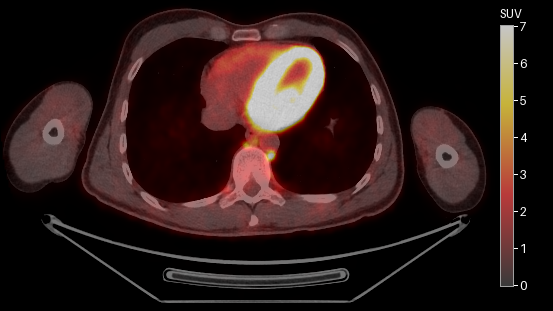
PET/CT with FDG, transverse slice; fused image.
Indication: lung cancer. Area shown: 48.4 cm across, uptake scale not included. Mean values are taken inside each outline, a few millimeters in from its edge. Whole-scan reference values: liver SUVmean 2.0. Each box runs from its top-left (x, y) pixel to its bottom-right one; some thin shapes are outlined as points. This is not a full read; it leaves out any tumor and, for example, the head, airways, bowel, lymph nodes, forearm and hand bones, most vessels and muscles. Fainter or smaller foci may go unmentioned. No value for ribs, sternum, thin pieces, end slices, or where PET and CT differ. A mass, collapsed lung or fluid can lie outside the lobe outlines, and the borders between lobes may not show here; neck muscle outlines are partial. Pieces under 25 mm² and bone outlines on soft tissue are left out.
The slice passes through the chest.
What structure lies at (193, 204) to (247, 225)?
Right deep back muscles, SUVmean 0.8.
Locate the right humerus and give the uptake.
At (43, 119) to (63, 144); SUVmean 0.4.
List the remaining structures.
Left humerus: (436, 144) to (457, 167); SUVmean 0.3
Left lower lobe: (272, 84) to (376, 193); SUVmean 0.5, well below the liver
Vertebrae (parts of two levels): (220, 147) to (284, 207) and (249, 216) to (256, 225); SUVmean 1.7
Left deep back muscles: (257, 202) to (320, 224); SUVmean 0.7
Right ventricle: (218, 43) to (299, 103); SUVmean 2.8, above the liver
Left ventricle: (271, 53) to (319, 113); SUVmean 5.4, well above the liver
Myocardium: outline (303, 47) (315, 48) (325, 63) (325, 79) (316, 98) (289, 123) (272, 125) (259, 119) (251, 109) (251, 102) (278, 64); above SUV 7, the top of the scale
Inferior vena cava: (203, 107) to (236, 130); SUVmean 1.2, below the liver
Left ribs: (340, 44) to (358, 61) and (371, 86) to (380, 104) and (376, 117) to (382, 134) and (374, 145) to (380, 160) and (354, 175) to (369, 192) and (304, 195) to (334, 202)
Right middle lobe: (129, 38) to (223, 97); SUVmean 0.3, well below the liver
Left upper lobe: (315, 38) to (367, 91); SUVmean 0.3, well below the liver
Sternum: (232, 30) to (260, 40)
Right ribs: (128, 59) to (141, 80) and (121, 101) to (127, 121) and (120, 135) to (125, 153) and (123, 164) to (131, 183) and (142, 193) to (165, 210) and (186, 197) to (215, 206)
Right lower lobe: (126, 91) to (245, 202); SUVmean 0.5, well below the liver
Aorta: (260, 132) to (279, 151); SUVmean 1.5, below the liver
Right atrium: (206, 79) to (234, 111); SUVmean 1.7, similar to the liver
Focal uptake in the chest, left of the midline, next to the left lower lobe and the spine, at (266, 151) to (275, 162): peak above SUV 7, the top of the scale. Focal uptake in the chest, near the midline, next to the spine and the right lower lobe, at (242, 126) to (258, 147): peak SUV 4.8 in this picture. At the edge of a vertebra, degenerative change or muscle can take up FDG; infection, inflammation or a tumor can look the same.